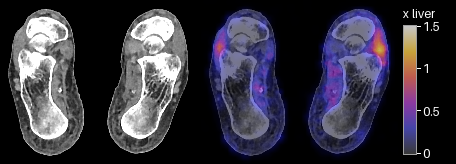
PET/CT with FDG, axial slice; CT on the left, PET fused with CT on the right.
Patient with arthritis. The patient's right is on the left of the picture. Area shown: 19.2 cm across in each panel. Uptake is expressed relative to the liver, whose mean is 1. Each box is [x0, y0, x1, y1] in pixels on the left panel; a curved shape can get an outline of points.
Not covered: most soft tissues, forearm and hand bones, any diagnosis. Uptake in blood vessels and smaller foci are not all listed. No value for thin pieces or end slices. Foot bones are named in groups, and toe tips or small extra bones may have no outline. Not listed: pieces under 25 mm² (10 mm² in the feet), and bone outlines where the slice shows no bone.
Ankle or foot level.
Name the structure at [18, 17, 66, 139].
Right tarsal bones, mean uptake 0.1 times the liver's.
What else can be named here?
Left tarsal bones: [121, 17, 180, 139]; mean uptake 0.1 times the liver's